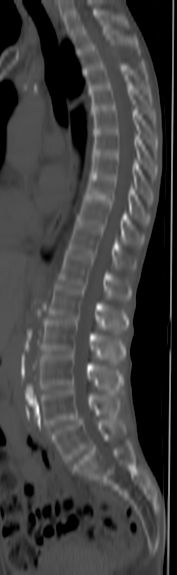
CT, curved sagittal reformat along the spine, bone window.
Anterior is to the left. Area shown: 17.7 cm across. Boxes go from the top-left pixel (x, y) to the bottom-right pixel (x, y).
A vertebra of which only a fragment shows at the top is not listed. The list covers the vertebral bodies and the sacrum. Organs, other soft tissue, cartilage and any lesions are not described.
The C7 vertebra is at (59, 0) to (74, 14) (only partly shown). T1 at (64, 15) to (81, 34). T2 at (73, 34) to (92, 50). T3 at (81, 55) to (100, 69). The T4 vertebra is at (86, 70) to (109, 89). The T5 vertebra is at (90, 90) to (114, 109). T6: (94, 110) to (117, 129). T7 at (94, 130) to (119, 154). T8: (93, 155) to (118, 179). The T9 vertebra is at (87, 179) to (115, 200). The T10 vertebra is at (77, 204) to (109, 224). T11: (70, 229) to (101, 254). T12 at (60, 255) to (92, 284). The L1 vertebra is at (49, 288) to (82, 319). The L2 vertebra is at (42, 320) to (75, 349). L3 at (40, 355) to (73, 386). The L4 vertebra is at (42, 390) to (76, 424). L5 at (54, 424) to (88, 459). Sacrum and coccyx: (73, 445) to (157, 554).